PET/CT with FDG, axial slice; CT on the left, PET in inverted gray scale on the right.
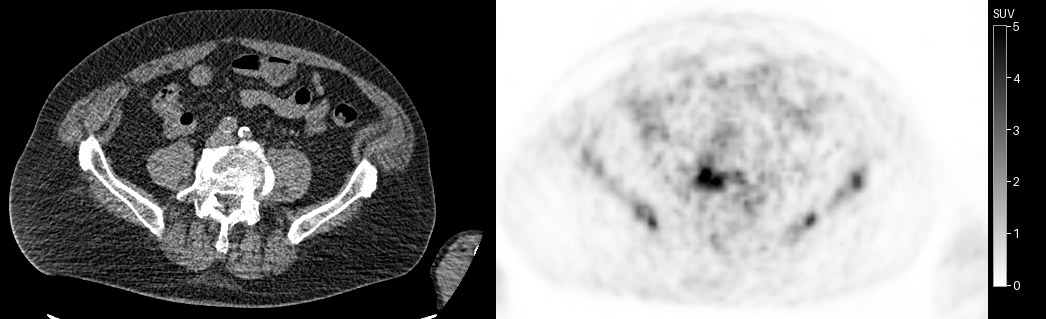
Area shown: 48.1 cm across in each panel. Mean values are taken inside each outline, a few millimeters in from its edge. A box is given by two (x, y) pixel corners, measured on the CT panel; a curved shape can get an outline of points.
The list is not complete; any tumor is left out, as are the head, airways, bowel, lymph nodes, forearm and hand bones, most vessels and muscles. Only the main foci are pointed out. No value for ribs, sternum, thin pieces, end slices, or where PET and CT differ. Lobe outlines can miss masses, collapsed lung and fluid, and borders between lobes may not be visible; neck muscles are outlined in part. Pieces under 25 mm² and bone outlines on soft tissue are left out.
Lower abdomen, at the iliac crests.
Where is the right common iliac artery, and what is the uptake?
At (218, 117)-(236, 133); SUVmean about 1.6.
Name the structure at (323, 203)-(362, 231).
Left gluteus medius.
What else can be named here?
Left deep back muscles: (232, 228)-(289, 278); SUVmean about 0.7
Left common iliac vein: (224, 135)-(234, 144)
Left ilium: outline (365, 157) (376, 170) (372, 193) (354, 199) (341, 212) (293, 244) (288, 238) (291, 223) (340, 196); SUVmean about 1.9
Right gluteus medius: outline (83, 175) (96, 178) (107, 191) (119, 198) (136, 215) (139, 224) (127, 224) (95, 201) (84, 184); SUVmean about 0.3
Left psoas: (272, 149)-(308, 197); SUVmean about 0.8
Left common iliac artery: (238, 126)-(251, 139)
Right deep back muscles: (166, 215)-(214, 267); SUVmean about 0.6
Vertebrae (parts of two levels): (239, 142)-(261, 156) and (176, 147)-(260, 222) and outline (208, 204) (227, 220) (231, 214) (244, 207) (252, 220) (248, 222) (242, 219) (234, 224) (227, 222) (227, 244) (223, 252) (216, 249) (221, 222) (209, 213) (202, 213); SUVmean about 1.5 away from the focus
Right ilium: outline (90, 134) (97, 139) (111, 175) (160, 208) (163, 220) (160, 235) (155, 235) (145, 226) (129, 205) (110, 192) (91, 170) (82, 169) (78, 158) (79, 144); SUVmean about 1.8
Right common iliac vein: (207, 132)-(223, 145)
Right psoas: (149, 142)-(194, 187); SUVmean about 0.9
Focal uptake in the spine, at (202, 168)-(226, 186): peak over SUV 5, where the scale ends.